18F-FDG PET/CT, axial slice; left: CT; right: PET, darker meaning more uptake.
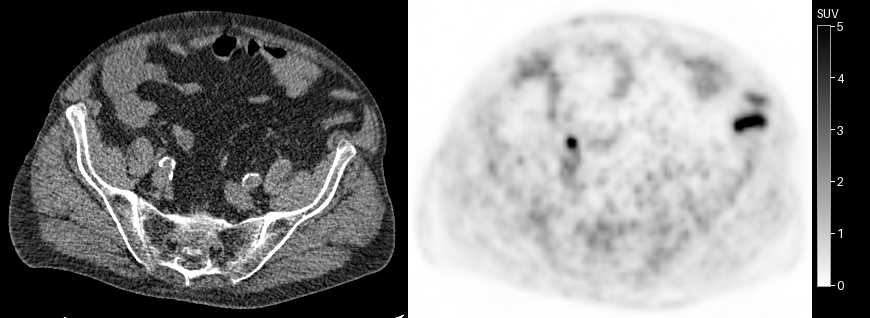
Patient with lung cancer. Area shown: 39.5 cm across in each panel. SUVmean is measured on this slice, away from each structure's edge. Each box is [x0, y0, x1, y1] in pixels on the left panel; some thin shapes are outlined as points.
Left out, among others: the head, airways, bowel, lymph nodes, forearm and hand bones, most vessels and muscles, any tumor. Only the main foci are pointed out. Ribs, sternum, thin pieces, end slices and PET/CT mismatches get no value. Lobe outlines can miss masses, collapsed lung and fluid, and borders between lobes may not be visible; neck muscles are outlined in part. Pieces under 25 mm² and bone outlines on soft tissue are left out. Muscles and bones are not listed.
Pelvis.
Anatomy and uptake:
Left iliac artery: [243, 173, 262, 186]
Right iliac artery: [158, 156, 174, 167]
Left iliac vein: [228, 184, 253, 207]; mean SUV 1.2
Right iliac vein: [152, 170, 168, 187]; mean SUV 1.9
There is increased uptake outside the named organs at [327, 115, 355, 130] (peak above the display maximum of SUV 5).